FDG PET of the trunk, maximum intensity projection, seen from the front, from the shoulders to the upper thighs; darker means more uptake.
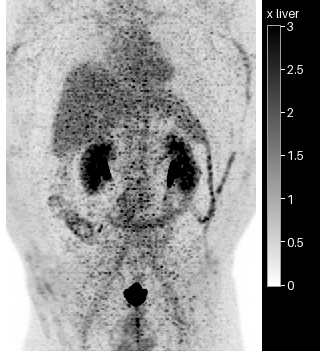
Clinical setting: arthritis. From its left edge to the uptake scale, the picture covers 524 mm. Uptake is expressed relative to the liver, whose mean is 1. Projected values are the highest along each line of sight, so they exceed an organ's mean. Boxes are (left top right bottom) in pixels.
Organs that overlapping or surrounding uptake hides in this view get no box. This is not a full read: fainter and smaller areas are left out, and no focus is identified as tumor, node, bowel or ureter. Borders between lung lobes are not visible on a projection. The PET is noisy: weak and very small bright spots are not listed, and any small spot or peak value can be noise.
| Structure | Location | Uptake |
|---|---|---|
| heart | (109 45 177 92) | peak above 3 times the liver's mean, the top of the scale |
| liver | (50 61 179 164) | projected value about 1.8 x the liver's mean |
| spleen | (159 91 209 143) | projected value about 1.6 x the liver's mean |
| left kidney | (160 128 203 197) | peak above 3 times the liver's mean, the top of the scale |
| right kidney | (77 132 121 203) | peak above 3 times the liver's mean, the top of the scale |
| urinary bladder | (122 279 149 308) | peak above 3 times the liver's mean, the top of the scale |
Further increased uptake at (134 316 144 341), (146 216 164 227), (66 217 80 226) and (125 207 130 217) (highest among them: peak above 3 times the liver's mean, the top of the scale) lies outside the named organs, though on this projection it may overlap them.